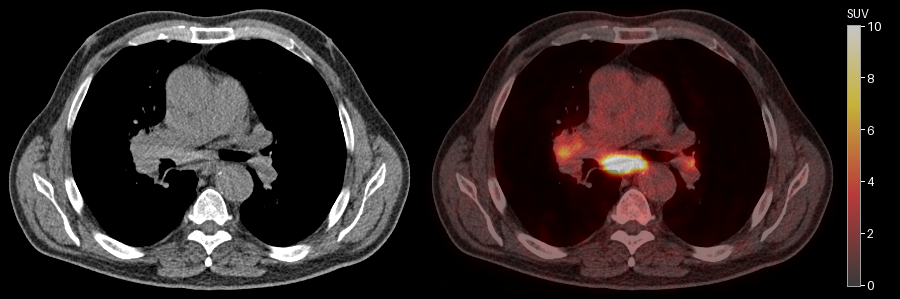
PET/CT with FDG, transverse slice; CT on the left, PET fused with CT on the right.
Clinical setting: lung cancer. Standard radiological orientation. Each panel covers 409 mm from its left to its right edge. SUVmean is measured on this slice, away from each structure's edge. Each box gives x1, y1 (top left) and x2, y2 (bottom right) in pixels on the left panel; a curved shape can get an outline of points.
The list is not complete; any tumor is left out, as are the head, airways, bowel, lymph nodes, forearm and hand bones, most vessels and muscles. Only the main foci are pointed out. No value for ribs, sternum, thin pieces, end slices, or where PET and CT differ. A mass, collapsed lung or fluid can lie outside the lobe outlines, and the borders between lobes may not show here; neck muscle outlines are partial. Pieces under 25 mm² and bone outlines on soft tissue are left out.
The slice passes through the chest.
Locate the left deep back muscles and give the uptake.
At x1=214 y1=244 x2=255 y2=269; SUVmean 1.0.
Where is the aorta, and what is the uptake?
At x1=167 y1=67 x2=210 y2=110 and x1=216 y1=164 x2=253 y2=201; SUVmean 1.7.
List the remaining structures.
Left ribs: x1=287 y1=41 x2=312 y2=63 and x1=339 y1=105 x2=353 y2=150 and x1=328 y1=191 x2=349 y2=227 and x1=270 y1=247 x2=307 y2=261
Sternum: x1=189 y1=27 x2=233 y2=43
Vertebrae (parts of two levels): x1=191 y1=189 x2=227 y2=225 and x1=188 y1=232 x2=230 y2=252 and x1=204 y1=258 x2=210 y2=265; SUVmean 2.0
Right deep back muscles: x1=162 y1=244 x2=202 y2=267; SUVmean 0.9
Right lower lobe: x1=71 y1=133 x2=196 y2=246; SUVmean 0.5
Left scapula: outline 382,166 385,169 383,182 365,199 358,219 339,239 340,233 357,216 368,182; SUVmean 1.1
Right upper lobe: x1=116 y1=41 x2=199 y2=118; SUVmean 0.3
Right ribs: outline 90,78 84,98 76,111 75,120 72,126 68,127 68,118 74,99 86,79 and x1=66 y1=179 x2=82 y2=212 and x1=96 y1=235 x2=142 y2=258
Left upper lobe: x1=208 y1=41 x2=344 y2=195; SUVmean 0.3
Right middle lobe: x1=73 y1=56 x2=159 y2=146; SUVmean 0.5
Pulmonary artery: x1=157 y1=78 x2=256 y2=157 and x1=263 y1=162 x2=272 y2=177; SUVmean 1.8 away from the focus
Left lower lobe: x1=240 y1=170 x2=336 y2=246; SUVmean 0.5
Right scapula: outline 34,175 51,185 54,200 66,217 78,242 66,231 63,218 53,202 37,188; SUVmean 1.0
A focus of increased uptake lies in the chest, near the midline, next to the right lower lobe and the aorta, at x1=174 y1=151 x2=226 y2=177; peak above SUV 10, the top of the scale. There is a focus of increased uptake in the chest, right of the midline, next to the right lower lobe (peak SUV 6.2 in this picture), at x1=132 y1=135 x2=158 y2=161. Focal uptake at the edge of the pulmonary artery, at x1=264 y1=157 x2=273 y2=167: peak SUV 5.2 in this picture.